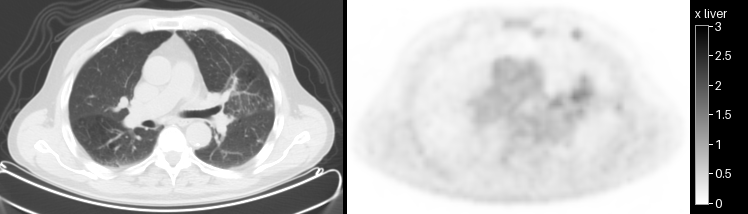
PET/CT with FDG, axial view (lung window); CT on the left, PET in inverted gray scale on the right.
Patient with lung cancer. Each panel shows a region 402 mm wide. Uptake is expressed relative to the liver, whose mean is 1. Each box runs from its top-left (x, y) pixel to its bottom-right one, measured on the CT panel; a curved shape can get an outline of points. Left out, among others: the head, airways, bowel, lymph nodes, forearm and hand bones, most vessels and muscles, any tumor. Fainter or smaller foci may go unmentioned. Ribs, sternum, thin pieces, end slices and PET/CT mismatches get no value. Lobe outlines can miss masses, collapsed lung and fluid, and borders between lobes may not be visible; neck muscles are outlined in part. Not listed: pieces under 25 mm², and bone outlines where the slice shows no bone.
Chest.
[{"structure": "left lower lobe", "location": "(195, 113) to (274, 168)", "uptake": "mean uptake 0.3 times the liver's"}, {"structure": "right lower lobe", "location": "(70, 114) to (162, 168)", "uptake": "mean uptake 0.3 times the liver's"}, {"structure": "right middle lobe", "location": "(69, 73) to (132, 121)", "uptake": "mean uptake 0.2 times the liver's"}, {"structure": "left upper lobe", "location": "(176, 29) to (274, 118)", "uptake": "mean uptake 0.2 times the liver's"}, {"structure": "right upper lobe", "location": "(79, 31) to (171, 95)", "uptake": "mean uptake 0.2 times the liver's"}, {"structure": "aorta", "location": "(144, 56) to (170, 83) and (186, 122) to (210, 146)", "uptake": "mean uptake 0.8 times the liver's"}, {"structure": "pulmonary artery", "location": "outline (178, 62) (190, 66) (192, 89) (202, 103) (196, 106) (186, 97) (181, 97) (159, 115) (134, 120) (134, 111) (160, 93) (170, 81) and (218, 119) to (225, 128)", "uptake": "mean uptake 0.8 times the liver's"}, {"structure": "left deep back muscles", "location": "(178, 171) to (206, 188)", "uptake": "mean uptake 0.4 times the liver's"}, {"structure": "right deep back muscles", "location": "(141, 171) to (169, 188)", "uptake": "mean uptake 0.3 times the liver's"}, {"structure": "left scapula", "location": "outline (302, 132) (308, 134) (309, 138) (307, 140) (293, 144) (279, 161) (254, 172) (259, 166) (279, 159) (295, 137)"}, {"structure": "right scapula", "location": "outline (40, 140) (44, 141) (48, 145) (57, 155) (59, 160) (64, 165) (71, 169) (85, 170) (90, 172) (94, 174) (96, 176) (96, 178) (88, 176) (83, 173) (74, 171) (63, 166) (51, 152) (47, 151) (43, 152) (38, 150) (35, 147) (35, 144)"}, {"structure": "sternum", "location": "(152, 18) to (184, 28)"}, {"structure": "vertebrae (parts of two levels)", "location": "(158, 128) to (186, 152) and (176, 155) to (189, 167) and (156, 156) to (168, 166) and (159, 166) to (181, 182)"}, {"structure": "right ribs", "location": "(96, 34) to (115, 49) and (61, 79) to (71, 107) and (63, 127) to (75, 154) and outline (155, 150) (159, 153) (159, 157) (149, 163) (143, 170) (135, 173) (128, 173) (126, 171) (148, 159) and (89, 163) to (110, 178)"}, {"structure": "left ribs", "location": "(230, 35) to (238, 41) and (270, 78) to (280, 102) and (273, 118) to (282, 136) and (256, 145) to (271, 164) and outline (189, 148) (201, 162) (214, 168) (230, 171) (236, 176) (223, 177) (203, 170) (189, 159) (187, 155)"}]